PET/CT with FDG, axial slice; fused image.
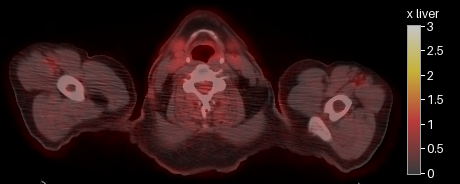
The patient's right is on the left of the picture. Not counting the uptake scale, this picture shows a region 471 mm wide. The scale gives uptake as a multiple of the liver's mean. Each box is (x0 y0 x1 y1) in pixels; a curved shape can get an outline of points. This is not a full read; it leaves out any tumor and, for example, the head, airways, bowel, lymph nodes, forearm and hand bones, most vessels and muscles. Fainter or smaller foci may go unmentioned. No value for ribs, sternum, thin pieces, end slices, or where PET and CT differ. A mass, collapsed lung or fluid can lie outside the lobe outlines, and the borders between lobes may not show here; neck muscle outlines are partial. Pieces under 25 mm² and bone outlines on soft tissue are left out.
Level of the middle cervical spine.
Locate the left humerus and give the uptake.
At (325 95 350 120); about 0.4 x liver.
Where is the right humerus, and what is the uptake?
At (58 76 83 100); about 0.4 x liver.
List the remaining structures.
Left scapula: (311 118 329 139)
Cervical vertebrae (parts of two levels): (197 65 206 69) and outline 209,70 221,71 214,75 217,79 227,77 223,79 224,87 215,91 208,100 209,109 202,112 201,99 194,92 187,92 183,84 184,80 191,78 193,71 204,74